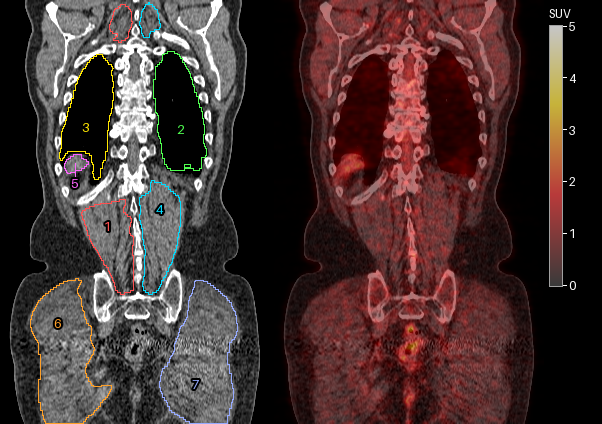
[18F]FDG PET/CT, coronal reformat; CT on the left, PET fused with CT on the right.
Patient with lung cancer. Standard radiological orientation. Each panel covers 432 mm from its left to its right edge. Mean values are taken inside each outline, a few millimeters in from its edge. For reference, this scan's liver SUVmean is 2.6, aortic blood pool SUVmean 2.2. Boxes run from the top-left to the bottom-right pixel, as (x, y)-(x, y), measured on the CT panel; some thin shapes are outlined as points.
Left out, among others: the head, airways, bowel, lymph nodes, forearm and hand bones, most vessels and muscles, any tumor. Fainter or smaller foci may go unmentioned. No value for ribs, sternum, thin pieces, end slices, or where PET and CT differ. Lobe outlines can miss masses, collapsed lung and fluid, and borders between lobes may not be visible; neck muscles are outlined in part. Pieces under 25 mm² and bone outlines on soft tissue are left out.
The plane lies in the back part of the trunk.
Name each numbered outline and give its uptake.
1: right deep back muscles, SUVmean 0.7
2: left lower lobe, SUVmean 0.6, well below the liver
3: right lower lobe, SUVmean 0.7, well below the liver
4: left deep back muscles, SUVmean 0.9
5: liver
6: right gluteus maximus, SUVmean 0.7
7: left gluteus maximus, SUVmean 0.7
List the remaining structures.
Left ilium: (160, 268)-(180, 322); SUVmean 1.1
Right ilium: (93, 270)-(113, 320); SUVmean 1.1
Sacrum: (103, 291)-(169, 322); SUVmean 0.9
Left scapula: outline (213, 0) (220, 0) (221, 3) (214, 18) (205, 30) (205, 38) (209, 43) (210, 55) (212, 56) (213, 65) (215, 66) (218, 73) (219, 98) (217, 98) (215, 95) (215, 90) (217, 87) (216, 73) (210, 67) (210, 62) (208, 61) (208, 56) (206, 55) (202, 36) (198, 33) (191, 33) (190, 31) (189, 33) (187, 29) (180, 27) (180, 24) (178, 23) (179, 19) (179, 22) (186, 26) (192, 32) (194, 32) (195, 30) (199, 30) (200, 26) (201, 28) (205, 26) (210, 18) (211, 2); SUVmean 1.0
Right scapula: outline (49, 2) (53, 2) (55, 4) (56, 22) (59, 29) (65, 34) (70, 34) (71, 36) (79, 36) (80, 34) (84, 33) (89, 24) (90, 26) (90, 29) (86, 32) (85, 35) (71, 38) (66, 45) (66, 57) (64, 65) (56, 77) (56, 95) (54, 95) (54, 77) (56, 76) (57, 69) (61, 68) (63, 65) (65, 41) (64, 36) (62, 35) (56, 24) (52, 22) (48, 11) (46, 10) (46, 6); SUVmean 0.9
Vertebrae (parts of 17 levels): (133, 0)-(138, 1) and (134, 9)-(137, 20) and (131, 24)-(138, 37) and (152, 30)-(158, 38) and (123, 38)-(146, 48) and (118, 45)-(132, 57) and (137, 47)-(149, 57) and (123, 58)-(128, 78) and (139, 58)-(146, 78) and (120, 81)-(147, 95) and (119, 96)-(147, 110) and (117, 113)-(147, 127) and (120, 128)-(146, 143) and (119, 146)-(126, 158) and (139, 146)-(147, 160) and (117, 163)-(147, 194) and (118, 184)-(123, 196) and (141, 184)-(147, 192) and (108, 193)-(109, 198) and (130, 197)-(136, 213) and (133, 218)-(139, 234) and (134, 236)-(142, 254) and (136, 257)-(141, 269) and (134, 274)-(140, 282); SUVmean 1.4
Right ribs: (90, 39)-(97, 44) and (98, 45)-(115, 53) and (75, 54)-(90, 67) and (115, 58)-(122, 70) and (117, 73)-(122, 85) and (67, 77)-(75, 85) and (117, 92)-(119, 97) and (63, 94)-(70, 104) and (115, 107)-(118, 113) and (59, 113)-(64, 125) and (114, 126)-(118, 134) and (54, 137)-(59, 147) and (111, 148)-(116, 155) and (54, 163)-(60, 175) and outline (109, 173) (112, 174) (109, 183) (105, 187) (99, 188) (91, 200) (86, 203) (80, 203) (79, 205) (76, 203) (80, 197) (86, 197) (91, 191) (98, 188) (105, 176) and (61, 186)-(67, 196)
Left ribs: outline (164, 32) (185, 41) (189, 50) (177, 42) (172, 42) (171, 40) (167, 40) (166, 38) (162, 37) and (152, 47)-(163, 55) and (183, 58)-(198, 68) and (146, 60)-(152, 70) and (195, 77)-(203, 87) and (146, 77)-(149, 83) and (147, 92)-(150, 97) and (199, 94)-(207, 102) and (205, 111)-(210, 121) and (147, 124)-(151, 132) and (206, 133)-(212, 143) and (149, 146)-(154, 153) and (205, 158)-(212, 168) and (195, 180)-(201, 190)